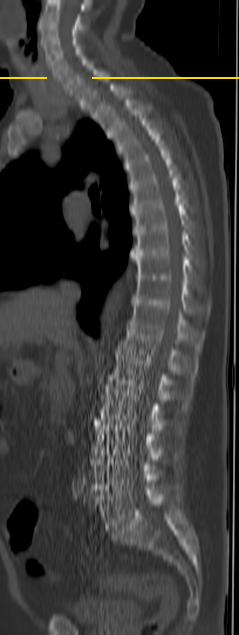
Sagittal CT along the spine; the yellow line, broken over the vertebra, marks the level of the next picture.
The slice is at C6.
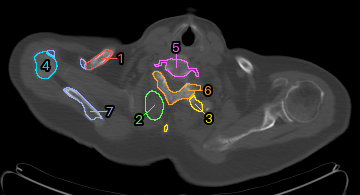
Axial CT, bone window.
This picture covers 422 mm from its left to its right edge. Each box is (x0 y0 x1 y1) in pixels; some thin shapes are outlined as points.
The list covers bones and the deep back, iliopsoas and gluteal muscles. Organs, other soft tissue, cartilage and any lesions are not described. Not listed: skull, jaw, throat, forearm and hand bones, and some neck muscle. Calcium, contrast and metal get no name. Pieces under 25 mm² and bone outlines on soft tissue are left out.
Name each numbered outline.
1: right clavicle
2: right deep back muscles (part)
3: T1 vertebra
4: right humerus
5: C6 vertebra
6: C7 vertebra
7: right scapula
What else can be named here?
Part of C5: (176 55 185 58)
Left 1st rib: (202 101 209 108)
Left clavicle: (238 58 252 73)
Left humerus: (283 81 323 122)
Left scapula: outline 281,99 291,121 278,117 271,127 252,132 232,146 219,148 218,136 232,137 257,127 262,122 264,107 and (274 79 286 86)
Left deep back muscles (part): (173 104 194 128)